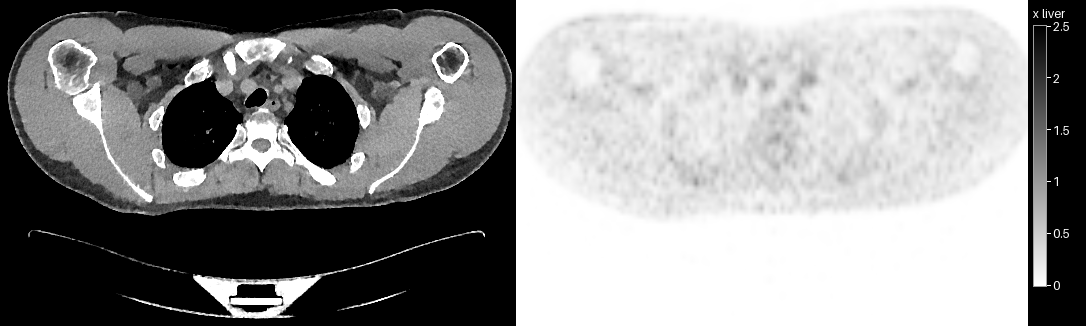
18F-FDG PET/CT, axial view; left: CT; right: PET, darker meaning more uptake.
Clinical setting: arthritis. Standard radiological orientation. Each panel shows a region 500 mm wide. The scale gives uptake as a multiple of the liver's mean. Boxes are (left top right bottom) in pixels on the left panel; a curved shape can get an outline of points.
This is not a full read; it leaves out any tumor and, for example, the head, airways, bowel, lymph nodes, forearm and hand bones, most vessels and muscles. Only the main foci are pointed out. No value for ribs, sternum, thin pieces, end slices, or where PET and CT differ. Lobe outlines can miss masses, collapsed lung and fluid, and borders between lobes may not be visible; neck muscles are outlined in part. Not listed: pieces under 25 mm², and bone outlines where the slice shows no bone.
Chest.
[{"structure": "left upper lobe", "location": "(285 74 360 168)", "uptake": "mean uptake 0.3 times the liver's"}, {"structure": "right upper lobe", "location": "(161 78 241 168)", "uptake": "mean uptake 0.2 times the liver's"}, {"structure": "left deep back muscles", "location": "(266 161 297 188)", "uptake": "mean uptake 0.3 times the liver's"}, {"structure": "right deep back muscles", "location": "(220 161 257 188)", "uptake": "mean uptake 0.4 times the liver's"}, {"structure": "right clavicle", "location": "(226 52 234 71)"}, {"structure": "left humerus", "location": "(433 42 467 82)", "uptake": "mean uptake 0.1 times the liver's"}, {"structure": "right humerus", "location": "(49 39 94 94)", "uptake": "mean uptake 0.1 times the liver's"}, {"structure": "left scapula", "location": "outline 433,89 440,92 443,97 443,111 440,119 423,129 418,137 417,145 400,171 382,182 371,193 373,183 392,174 410,153 418,133 419,117", "uptake": "mean uptake 0.4 times the liver's"}, {"structure": "right scapula", "location": "outline 89,85 99,86 103,137 112,160 129,182 151,199 143,199 123,179 107,156 100,132 78,114 73,98", "uptake": "mean uptake 0.4 times the liver's"}, {"structure": "sternum", "location": "(232 38 287 63)"}, {"structure": "vertebra", "location": "outline 258,112 268,112 274,118 277,145 294,158 294,162 288,163 275,157 261,174 246,157 230,157 233,152 244,148 247,142 245,123", "uptake": "mean uptake 0.5 times the liver's"}, {"structure": "right ribs", "location": "(184 56 214 85) and (149 106 163 128) and (220 126 245 160) and (152 149 163 166) and (172 166 209 186)"}, {"structure": "left ribs", "location": "(312 55 332 74) and (357 104 370 126) and outline 284,127 299,152 309,162 333,175 336,182 323,185 297,163 293,153 279,140 278,133 and (352 152 364 171)"}]